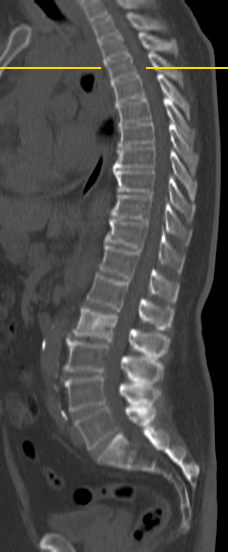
Sagittal CT along the spine; the yellow line, broken over the vertebra, marks the level of the next picture.
The line crosses the T4 vertebral body.
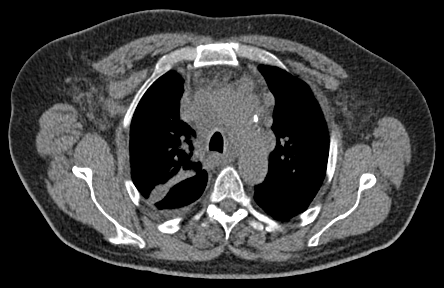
Axial CT, soft-tissue window.
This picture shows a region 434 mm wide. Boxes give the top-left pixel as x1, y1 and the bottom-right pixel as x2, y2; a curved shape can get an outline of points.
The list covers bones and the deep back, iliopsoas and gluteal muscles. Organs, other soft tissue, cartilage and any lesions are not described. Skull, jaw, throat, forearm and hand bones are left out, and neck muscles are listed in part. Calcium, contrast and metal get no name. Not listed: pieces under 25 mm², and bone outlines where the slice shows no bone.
| Structure | Location |
|---|---|
| T4 | x1=211 y1=168 x2=244 y2=202 and outline 210,211 222,212 228,217 246,212 246,216 230,228 227,236 223,226 215,217 210,216 |
| part of T5 | x1=253 y1=223 x2=261 y2=228 and x1=210 y1=206 x2=219 y2=211 and x1=234 y1=209 x2=244 y2=214 |
| left rib 2 | x1=272 y1=55 x2=290 y2=72 |
| left rib 3 | x1=327 y1=140 x2=335 y2=180 |
| left rib 4 | x1=299 y1=207 x2=318 y2=225 |
| left rib 5 | x1=244 y1=198 x2=278 y2=230 |
| right rib 2 | outline 161,60 158,63 160,76 156,77 144,90 132,112 128,125 124,126 125,115 133,100 141,87 152,77 156,64 |
| right rib 3 | x1=125 y1=181 x2=138 y2=205 |
| right rib 4 | x1=159 y1=218 x2=181 y2=233 |
| right rib 5 | x1=192 y1=211 x2=202 y2=220 |
| sternum | x1=194 y1=43 x2=237 y2=67 |
| left scapula | outline 366,173 374,176 374,184 360,193 357,205 346,216 333,222 321,233 316,244 309,244 314,235 355,204 360,178 |
| right scapula | outline 75,166 91,171 91,186 97,203 121,226 139,236 142,246 111,239 117,233 116,227 92,199 87,182 74,174 |
| left paraspinal muscles | x1=233 y1=221 x2=266 y2=246 |
| right paraspinal muscles | x1=189 y1=223 x2=221 y2=248 |